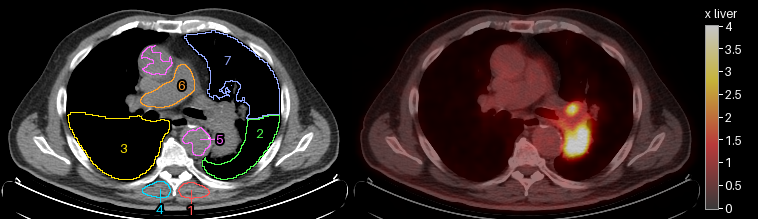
18F-FDG PET/CT, axial view; CT on the left, PET fused with CT on the right.
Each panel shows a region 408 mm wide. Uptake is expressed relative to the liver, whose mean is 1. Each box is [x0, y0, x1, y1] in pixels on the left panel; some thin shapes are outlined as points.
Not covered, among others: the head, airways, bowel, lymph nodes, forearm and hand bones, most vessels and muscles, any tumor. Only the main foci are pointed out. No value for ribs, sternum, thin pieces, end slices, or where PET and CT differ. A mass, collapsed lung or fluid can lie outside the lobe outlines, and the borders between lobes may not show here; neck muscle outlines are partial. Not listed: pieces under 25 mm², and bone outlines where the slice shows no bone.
Chest.
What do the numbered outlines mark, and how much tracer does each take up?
1: left deep back muscles, mean uptake 0.5 times the liver's
2: left lower lobe, mean uptake 0.3 times the liver's
3: right lower lobe, mean uptake 0.3 times the liver's
4: right deep back muscles, mean uptake 0.4 times the liver's
5: aorta, mean uptake 0.8 times the liver's
6: pulmonary artery, mean uptake 0.7 times the liver's
7: left upper lobe, mean uptake 0.2 times the liver's
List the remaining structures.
Right upper lobe: [67, 28, 167, 117]; mean uptake 0.2 times the liver's
Left scapula: [278, 133, 312, 163]
Right scapula: outline 35,137 43,138 57,155 65,158 68,162 53,154 42,151 35,142
Sternum: [156, 20, 182, 32]
Vertebrae (parts of two levels): [160, 139, 188, 166] and [161, 172, 169, 176] and [180, 172, 188, 178] and [161, 175, 190, 189]; mean uptake 0.7 times the liver's
Right ribs: [71, 47, 90, 67] and [57, 89, 66, 114] and outline 67,138 72,138 76,142 87,158 88,168 74,154 and [130, 164, 161, 185]
Left ribs: [250, 44, 272, 64] and [281, 88, 289, 119] and outline 274,142 279,142 274,155 266,165 258,170 259,161 and outline 191,160 193,166 202,174 219,182 228,183 231,186 215,187 206,184 188,169 188,163
There is a focus of increased uptake in the chest, left of the midline, next to the left lower lobe and the aorta (peak above 4 times the liver's mean, the top of the scale), at [202, 115, 241, 160]. A focus of increased uptake lies in the chest, left of the midline, at [211, 101, 230, 117]; peak above 4 times the liver's mean, the top of the scale.